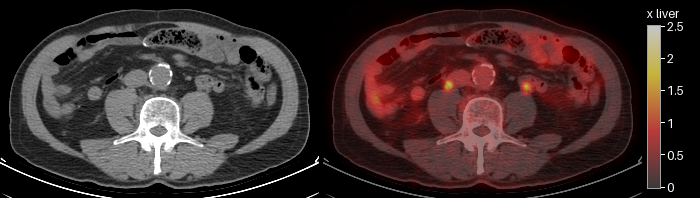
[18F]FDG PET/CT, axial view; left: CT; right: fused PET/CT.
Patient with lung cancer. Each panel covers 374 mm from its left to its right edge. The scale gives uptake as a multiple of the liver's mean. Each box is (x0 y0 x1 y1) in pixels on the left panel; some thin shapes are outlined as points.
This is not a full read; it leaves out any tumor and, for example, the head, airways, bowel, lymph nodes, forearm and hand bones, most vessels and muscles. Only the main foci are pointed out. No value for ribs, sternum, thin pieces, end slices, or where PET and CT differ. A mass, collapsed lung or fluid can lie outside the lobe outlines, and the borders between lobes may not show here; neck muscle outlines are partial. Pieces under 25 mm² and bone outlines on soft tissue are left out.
Abdominal level.
Outlined structures:
Aorta: (149 64 171 88); about 0.7 x liver
IVC: (124 70 146 86); about 0.7 x liver
Left paraspinal muscles: (163 145 219 177); about 0.2 x liver
Right paraspinal muscles: (93 144 153 177); about 0.2 x liver
Left psoas muscle: (183 93 211 131); about 0.2 x liver
Right psoas muscle: (105 88 136 131); about 0.3 x liver
Vertebra: outline 153,98 165,98 174,102 178,109 179,132 203,146 184,140 171,145 163,139 159,144 160,172 157,173 154,173 155,145 152,139 147,140 146,147 137,139 114,143 139,128 141,111 145,103; about 0.5 x liver